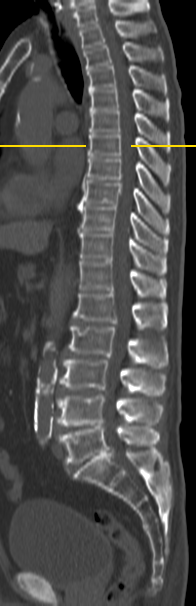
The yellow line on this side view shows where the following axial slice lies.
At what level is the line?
Level: T7.
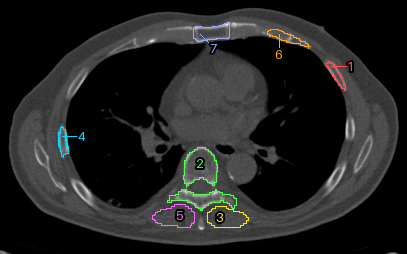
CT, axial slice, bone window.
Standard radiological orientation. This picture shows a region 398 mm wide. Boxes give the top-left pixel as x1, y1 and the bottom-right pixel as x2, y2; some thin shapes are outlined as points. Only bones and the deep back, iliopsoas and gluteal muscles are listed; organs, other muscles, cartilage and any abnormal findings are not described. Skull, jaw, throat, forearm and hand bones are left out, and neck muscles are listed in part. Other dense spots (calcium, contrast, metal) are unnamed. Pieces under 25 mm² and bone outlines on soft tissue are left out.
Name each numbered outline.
1: left 5th rib
2: T7 vertebra
3: left deep back muscles
4: right 6th rib
5: right deep back muscles
6: left 4th rib
7: sternum
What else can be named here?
Part of T6: x1=198 y1=217 x2=203 y2=228
Left 6th rib: x1=346 y1=118 x2=354 y2=140
Left 7th rib: x1=323 y1=163 x2=345 y2=196
Right 4th rib: x1=109 y1=38 x2=143 y2=54
Right 5th rib: x1=66 y1=71 x2=86 y2=99
Right 7th rib: x1=72 y1=180 x2=97 y2=208
Left scapula: x1=354 y1=136 x2=372 y2=172
Right scapula: outline 36,140 48,156 48,164 53,177 65,190 55,185 47,170 37,161 34,153